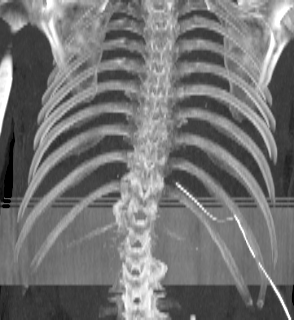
Thick-slab coronal CT projection of the posterior ribs.
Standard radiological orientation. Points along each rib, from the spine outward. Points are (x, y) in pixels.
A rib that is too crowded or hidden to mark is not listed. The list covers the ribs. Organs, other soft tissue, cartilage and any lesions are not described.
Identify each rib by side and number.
Right rib 1: (107, 1)
Right rib 2: (87, 9)
Right rib 3: (129, 9) (108, 10) (89, 22)
Right rib 4: (131, 26) (110, 26) (90, 36)
Right rib 5: (132, 44) (111, 44) (90, 53)
Right rib 6: (131, 63) (110, 64) (88, 73)
Right rib 7: (129, 85) (108, 85) (86, 94)
Right rib 8: (127, 107) (106, 106) (84, 116)
Right rib 9: (124, 130) (103, 131) (80, 143)
Right rib 10: (120, 154) (98, 161) (74, 176)
Right rib 11: (114, 185) (91, 196) (67, 218)
Right rib 12: (108, 225) (86, 237) (64, 248)
Left rib 2: (229, 9)
Left rib 3: (187, 6) (231, 21)
Left rib 4: (189, 23) (210, 24) (232, 37)
Left rib 5: (190, 43) (211, 45) (231, 56)
Left rib 6: (189, 66) (210, 67) (230, 76)
Left rib 7: (187, 90) (207, 90) (227, 98)
Left rib 8: (184, 113) (205, 115) (225, 125)
Left rib 9: (181, 137) (201, 142) (220, 156)
Left rib 10: (177, 161) (196, 170) (213, 187)
Left rib 11: (171, 191) (189, 204) (208, 224)
Left rib 12: (166, 229) (186, 240) (206, 255)